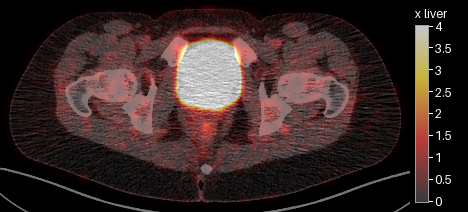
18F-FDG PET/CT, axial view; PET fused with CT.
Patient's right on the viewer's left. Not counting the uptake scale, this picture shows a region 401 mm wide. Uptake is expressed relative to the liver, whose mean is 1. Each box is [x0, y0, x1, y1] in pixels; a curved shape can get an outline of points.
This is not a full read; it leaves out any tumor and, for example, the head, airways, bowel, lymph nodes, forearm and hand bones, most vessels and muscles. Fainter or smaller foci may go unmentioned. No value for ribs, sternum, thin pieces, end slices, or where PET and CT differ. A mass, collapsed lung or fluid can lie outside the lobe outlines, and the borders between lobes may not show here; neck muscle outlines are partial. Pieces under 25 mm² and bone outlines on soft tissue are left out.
The slice passes through the pelvis.
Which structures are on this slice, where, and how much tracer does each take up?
[{"structure": "bladder", "location": "[181, 42, 237, 89]", "uptake": "peak above the display maximum of 4 x liver"}, {"structure": "right femoral artery", "location": "[136, 36, 142, 42]"}, {"structure": "right femoral vein", "location": "[143, 37, 148, 42]"}, {"structure": "left gluteus maximus", "location": "[223, 120, 343, 170]", "uptake": "about 0.3 x liver"}, {"structure": "right gluteus maximus", "location": "outline 66,112 114,126 138,139 180,146 186,154 185,165 172,168 155,164 78,135 62,121 62,114", "uptake": "about 0.3 x liver"}, {"structure": "left iliopsoas muscle", "location": "[283, 42, 314, 67]", "uptake": "about 0.4 x liver"}, {"structure": "right iliopsoas muscle", "location": "[107, 37, 135, 61]", "uptake": "about 0.4 x liver"}, {"structure": "left acetabulum and ischium", "location": "[258, 83, 291, 135]", "uptake": "about 0.6 x liver"}, {"structure": "left superior pubic ramus", "location": "[232, 37, 255, 67]"}, {"structure": "right acetabulum and ischium", "location": "[122, 80, 157, 133]", "uptake": "about 0.6 x liver"}, {"structure": "right superior pubic ramus", "location": "[163, 36, 188, 67]", "uptake": "about 0.9 x liver"}, {"structure": "coccyx or lowest sacrum", "location": "[201, 165, 211, 173]"}, {"structure": "left femur", "location": "[277, 71, 348, 117]", "uptake": "about 0.4 x liver"}, {"structure": "right femur", "location": "[65, 67, 137, 116]", "uptake": "about 0.4 x liver"}]
On PET there is increased uptake at [175, 38, 242, 110], in or next to the bladder (peak above the display maximum of 4 x liver). The bladder's area of uptake on PET is larger than its outline on the CT.